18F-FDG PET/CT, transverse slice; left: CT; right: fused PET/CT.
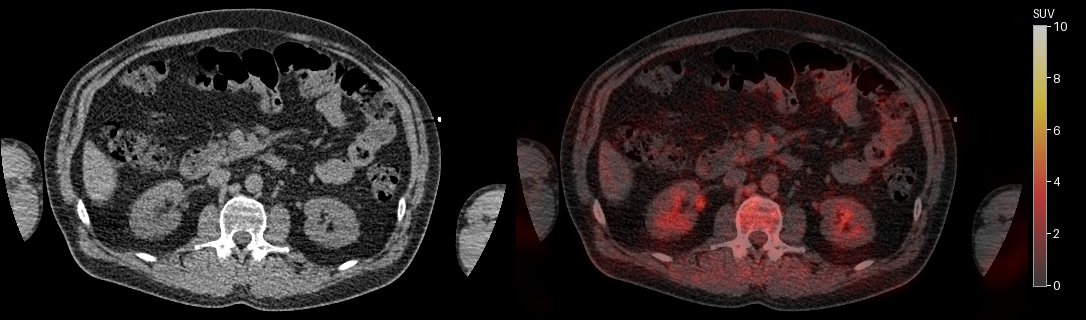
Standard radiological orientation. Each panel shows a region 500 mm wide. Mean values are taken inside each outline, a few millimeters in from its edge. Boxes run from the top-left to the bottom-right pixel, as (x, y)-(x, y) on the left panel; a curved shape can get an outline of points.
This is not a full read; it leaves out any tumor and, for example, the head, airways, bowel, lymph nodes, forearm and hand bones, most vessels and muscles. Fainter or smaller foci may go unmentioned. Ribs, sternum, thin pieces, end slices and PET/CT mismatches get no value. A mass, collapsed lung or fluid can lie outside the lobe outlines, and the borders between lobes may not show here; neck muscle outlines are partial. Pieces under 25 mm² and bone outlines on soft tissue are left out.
Abdominal level.
Left kidney, (304, 198)-(359, 246), mean SUV 1.7. The right kidney is at (129, 181)-(182, 237), mean SUV 1.9. The liver is at (83, 141)-(116, 203). Pancreas (206, 139)-(243, 161): mean SUV 1.0. Aorta, (244, 173)-(262, 192), mean SUV 1.4. IVC (208, 169)-(230, 185): mean SUV 0.8. Left paraspinal muscles (248, 255)-(322, 295): mean SUV 1.2. Right paraspinal muscles (158, 250)-(236, 294): mean SUV 1.3. Left psoas muscle (268, 206)-(288, 240): mean SUV 0.6. Right psoas muscle, (198, 206)-(216, 237), mean SUV 0.7. Vertebra outline (238, 196) (259, 202) (265, 215) (260, 235) (271, 246) (287, 247) (288, 251) (268, 251) (258, 258) (255, 250) (248, 248) (252, 235) (245, 229) (238, 229) (231, 235) (234, 245) (228, 247) (225, 255) (218, 255) (214, 246) (195, 248) (221, 237) (221, 210) (226, 202): mean SUV 2.8. The right ribs are at (78, 199)-(88, 223) and (137, 253)-(154, 260). Left ribs: (398, 198)-(405, 218) and (340, 261)-(356, 268).